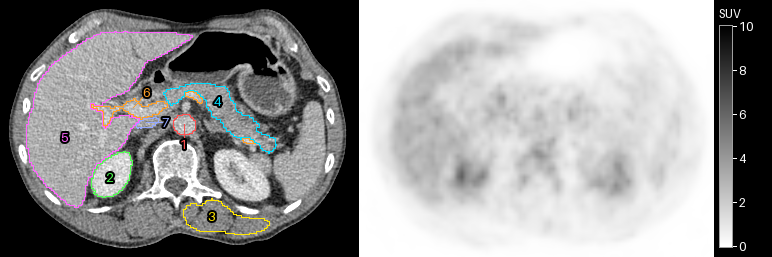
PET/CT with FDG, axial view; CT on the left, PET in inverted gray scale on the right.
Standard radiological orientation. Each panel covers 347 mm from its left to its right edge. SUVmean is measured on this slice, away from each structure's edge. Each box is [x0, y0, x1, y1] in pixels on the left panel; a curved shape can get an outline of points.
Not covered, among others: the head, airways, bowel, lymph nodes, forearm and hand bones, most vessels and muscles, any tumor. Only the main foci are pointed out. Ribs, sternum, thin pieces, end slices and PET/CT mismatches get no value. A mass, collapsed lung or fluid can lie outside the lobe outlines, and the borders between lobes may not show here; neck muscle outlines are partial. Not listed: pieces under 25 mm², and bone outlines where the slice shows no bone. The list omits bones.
Abdominal level.
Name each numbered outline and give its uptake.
1: aorta, SUVmean about 2.2, similar to the liver
2: right kidney, SUVmean about 3.8, above the liver
3: left deep back muscles, SUVmean about 0.7
4: pancreas, SUVmean about 1.6, below the liver
5: liver, SUVmean about 2.4
6: portal and splenic vein, SUVmean about 2.5, similar to the liver
7: inferior vena cava
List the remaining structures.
Left adrenal gland: [205, 121, 225, 133]
Left kidney: [214, 149, 269, 200]; SUVmean about 2.5, similar to the liver
Spleen: [273, 101, 324, 200] and [253, 154, 270, 171]; SUVmean about 1.4, below the liver
Right deep back muscles: [82, 201, 172, 236]; SUVmean about 0.7
Left psoas: [203, 168, 207, 177]
Right psoas: [142, 169, 149, 182]
Increased uptake in or close to the left kidney lies at [255, 183, 259, 189] and [257, 164, 261, 173]; highest among them: peak SUV 4.4 in this picture. On PET there is increased uptake at [96, 162, 126, 186], in or next to the right kidney (peak SUV 6.1 in this picture).